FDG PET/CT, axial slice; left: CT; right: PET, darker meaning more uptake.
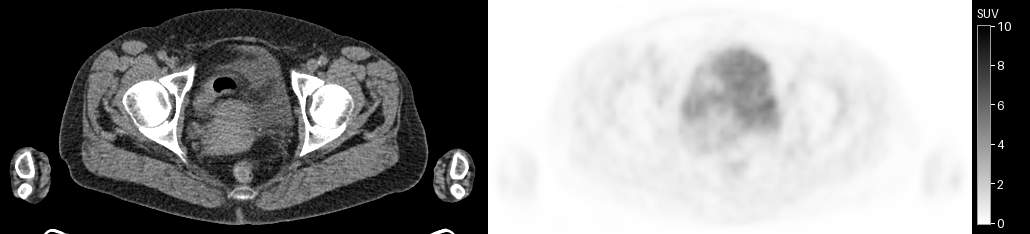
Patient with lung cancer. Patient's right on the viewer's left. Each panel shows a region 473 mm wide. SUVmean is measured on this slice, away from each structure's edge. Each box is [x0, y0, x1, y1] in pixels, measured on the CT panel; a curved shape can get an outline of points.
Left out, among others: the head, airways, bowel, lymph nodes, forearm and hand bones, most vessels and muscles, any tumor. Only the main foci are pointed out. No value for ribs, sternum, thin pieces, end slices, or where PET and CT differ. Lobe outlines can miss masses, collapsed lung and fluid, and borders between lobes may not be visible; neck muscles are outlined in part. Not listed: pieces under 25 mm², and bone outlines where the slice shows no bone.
The slice passes through the pelvis.
| Structure | Location | Uptake |
|---|---|---|
| bladder | [227, 52, 291, 125] and [195, 102, 206, 114] | SUV up to 5.3 here |
| left external iliac or femoral artery | [318, 55, 328, 65] | - |
| right femoral artery | [158, 51, 166, 59] | - |
| left external iliac or femoral vein | [306, 58, 318, 71] | - |
| right femoral vein | [166, 57, 175, 67] | - |
| left gluteus maximus | [261, 138, 395, 208] | mean SUV 0.7 |
| right gluteus maximus | outline 92,138 111,144 119,151 182,169 214,189 218,194 217,204 211,207 196,204 148,183 92,170 84,159 84,148 | mean SUV 0.6 |
| left gluteus medius | [364, 92, 394, 139] | mean SUV 0.8 |
| right gluteus medius | [86, 83, 108, 136] | mean SUV 0.7 |
| left gluteus minimus | outline 370,86 374,86 377,94 374,108 362,128 359,131 352,131 353,124 360,117 369,99 | - |
| right gluteus minimus | outline 107,91 109,91 112,108 131,129 131,134 116,128 107,117 104,110 104,95 | - |
| left iliopsoas muscle | [326, 58, 354, 80] | mean SUV 0.7 |
| right iliopsoas muscle | [133, 55, 158, 74] | mean SUV 0.8 |
| left pelvic bone around the acetabulum | outline 292,71 322,80 320,90 314,96 309,95 308,105 312,104 315,116 324,123 338,126 343,123 339,136 302,156 299,154 306,139 306,124 298,95 292,87 | mean SUV 1.0 |
| right pelvic bone around the acetabulum | outline 192,66 191,87 183,95 175,123 175,139 183,152 179,156 150,139 139,128 160,121 166,114 169,101 172,103 173,95 159,85 159,80 176,72 188,71 | mean SUV 0.8 |
| coccyx or lowest sacrum | [236, 186, 248, 197] | - |
| left femur | [310, 83, 353, 127] | mean SUV 0.5 |
| right femur | [122, 80, 170, 127] | mean SUV 0.5 |